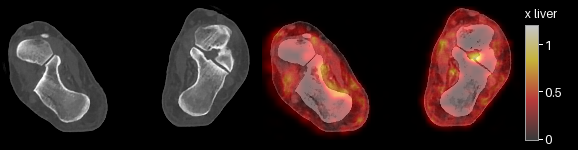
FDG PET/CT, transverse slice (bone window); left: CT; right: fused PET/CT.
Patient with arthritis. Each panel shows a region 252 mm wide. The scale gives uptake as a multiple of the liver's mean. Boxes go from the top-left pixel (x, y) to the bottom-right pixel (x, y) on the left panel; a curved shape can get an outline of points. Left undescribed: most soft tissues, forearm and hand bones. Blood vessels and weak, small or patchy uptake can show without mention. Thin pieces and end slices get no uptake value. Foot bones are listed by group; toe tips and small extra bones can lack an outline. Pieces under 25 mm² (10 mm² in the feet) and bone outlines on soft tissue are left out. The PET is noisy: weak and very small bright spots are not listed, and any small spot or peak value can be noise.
Ankle or foot level.
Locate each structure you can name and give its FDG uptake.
Outlined structures:
Left tarsal bones: (178, 24) to (234, 116); mean uptake 0.1 times the liver's
Right tarsal bones: (15, 33) to (89, 123); mean uptake 0.2 times the liver's